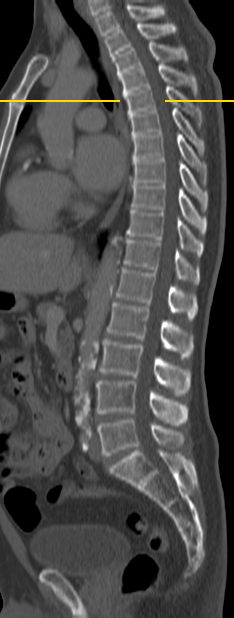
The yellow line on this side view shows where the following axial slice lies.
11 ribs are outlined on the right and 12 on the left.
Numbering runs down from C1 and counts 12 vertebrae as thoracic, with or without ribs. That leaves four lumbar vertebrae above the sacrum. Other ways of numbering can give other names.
The slice is at T5.
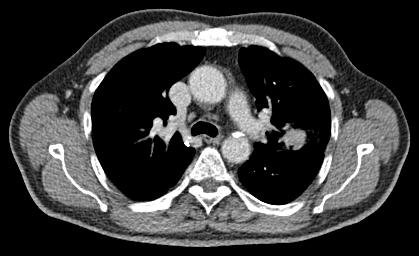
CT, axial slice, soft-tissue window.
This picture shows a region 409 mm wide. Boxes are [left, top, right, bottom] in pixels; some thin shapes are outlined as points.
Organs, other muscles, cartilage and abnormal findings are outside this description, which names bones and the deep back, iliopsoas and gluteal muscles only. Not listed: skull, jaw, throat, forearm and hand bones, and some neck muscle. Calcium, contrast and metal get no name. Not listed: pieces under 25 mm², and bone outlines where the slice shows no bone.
The T5 vertebra is at [192, 148, 226, 180] and [189, 187, 229, 212]. The left rib 3 is at [321, 79, 332, 98]. Left rib 4 at [332, 119, 337, 140]. Left rib 5: [319, 158, 331, 183]. Left rib 6: outline 229,178 240,189 266,204 302,204 283,215 253,210 231,186. The right rib 3 is at [90, 73, 103, 92]. Right rib 4: [84, 113, 91, 136]. Right rib 5: [92, 158, 109, 190]. The right rib 6 is at outline 186,174 190,177 189,182 168,206 153,210 133,209 133,205 146,204 169,194 184,181. Sternum: [194, 29, 232, 45]. Left scapula at outline 361,144 371,144 372,149 361,157 356,174 342,189 324,201 320,211 315,211 314,209 324,197 337,191 355,171 358,161 357,147. The right scapula is at outline 56,144 62,146 67,173 82,189 95,195 106,206 105,210 93,196 80,190 66,175 62,162 49,151 49,147. The left paraspinal muscles are at [213, 199, 249, 224]. Right paraspinal muscles at [170, 199, 201, 223].